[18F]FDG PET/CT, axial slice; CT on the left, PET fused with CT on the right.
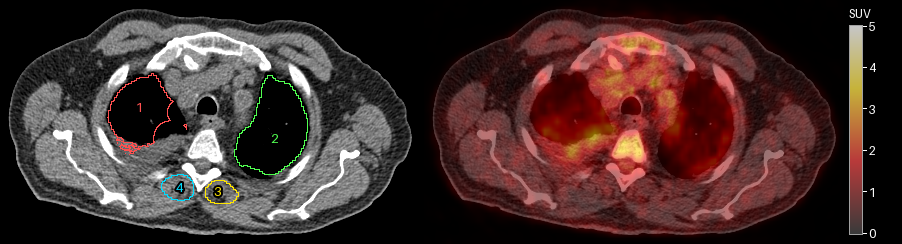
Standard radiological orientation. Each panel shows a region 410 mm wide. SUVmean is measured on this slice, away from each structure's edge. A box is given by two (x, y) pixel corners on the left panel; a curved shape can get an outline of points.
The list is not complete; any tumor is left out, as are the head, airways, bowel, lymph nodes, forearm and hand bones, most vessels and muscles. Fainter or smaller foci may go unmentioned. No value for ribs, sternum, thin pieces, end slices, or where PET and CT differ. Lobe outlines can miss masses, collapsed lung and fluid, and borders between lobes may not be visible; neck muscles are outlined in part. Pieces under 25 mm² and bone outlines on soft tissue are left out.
Chest.
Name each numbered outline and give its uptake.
1: right upper lobe, SUVmean 1.3
2: left upper lobe, SUVmean 1.1
3: left deep back muscles, SUVmean 0.9
4: right deep back muscles, SUVmean 0.9
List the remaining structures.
Right clavicle: (183, 54)-(197, 68)
Left scapula: outline (343, 150) (356, 150) (358, 155) (346, 159) (340, 178) (320, 190) (305, 206) (308, 215) (306, 217) (288, 212) (277, 213) (271, 218) (269, 216) (275, 210) (289, 211) (298, 208) (320, 187) (332, 182) (340, 173) (340, 153)
Right scapula: outline (66, 130) (71, 132) (69, 154) (76, 165) (92, 174) (108, 191) (126, 194) (132, 205) (127, 207) (118, 199) (107, 203) (101, 201) (104, 194) (102, 189) (87, 173) (80, 174) (67, 157) (67, 143) (53, 135) (54, 131)
Sternum: (183, 31)-(243, 56)
Vertebra: (188, 130)-(221, 162) and outline (184, 164) (193, 167) (193, 171) (199, 175) (206, 175) (208, 172) (216, 172) (217, 170) (220, 174) (208, 180) (200, 189) (197, 189) (191, 175) (186, 169) (182, 168); SUVmean 3.0
Right ribs: (147, 43)-(172, 69) and (108, 67)-(127, 88) and (99, 130)-(121, 162) and (158, 171)-(164, 177)
Left ribs: (253, 46)-(270, 69) and (290, 67)-(309, 96) and (279, 157)-(307, 182)